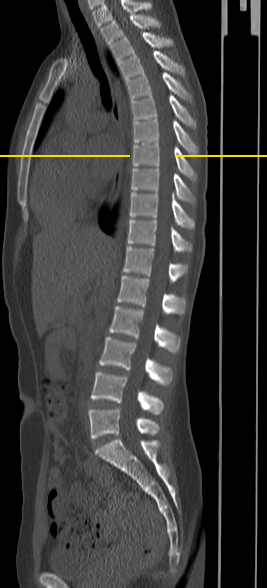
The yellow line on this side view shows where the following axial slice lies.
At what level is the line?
The line crosses the T8 vertebral body.
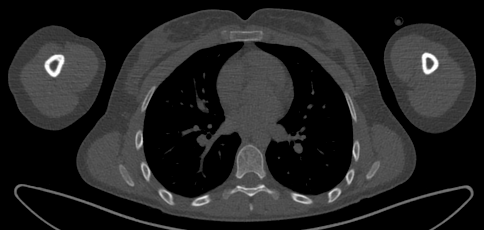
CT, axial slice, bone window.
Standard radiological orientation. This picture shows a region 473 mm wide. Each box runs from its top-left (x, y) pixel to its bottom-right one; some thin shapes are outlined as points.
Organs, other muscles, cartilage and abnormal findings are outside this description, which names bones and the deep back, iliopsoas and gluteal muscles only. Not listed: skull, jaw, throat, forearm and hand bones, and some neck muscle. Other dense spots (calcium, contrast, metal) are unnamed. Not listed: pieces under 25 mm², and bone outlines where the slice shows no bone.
Labeled structures:
- T8 vertebra: (236, 145) to (265, 178) and (223, 185) to (276, 196)
- Left 4th rib: (345, 91) to (356, 119)
- Left 5th rib: (353, 140) to (359, 159)
- Left 6th rib: (346, 168) to (353, 184)
- Left 7th rib: (328, 188) to (341, 201)
- Left 8th rib: (290, 193) to (313, 204)
- Right 4th rib: (142, 85) to (154, 110)
- Right 5th rib: (135, 129) to (142, 148)
- Right 6th rib: (140, 162) to (150, 179)
- Right 7th rib: (159, 188) to (173, 204)
- Right 8th rib: (191, 195) to (211, 205)
- Sternum: (230, 31) to (261, 40)
- Left humerus: (421, 52) to (438, 74)
- Right humerus: (44, 54) to (65, 77)
- Left scapula: (367, 161) to (379, 178)
- Right scapula: (119, 165) to (133, 185)
- Left deep back muscles: (256, 194) to (290, 212)
- Right deep back muscles: (212, 194) to (247, 212)